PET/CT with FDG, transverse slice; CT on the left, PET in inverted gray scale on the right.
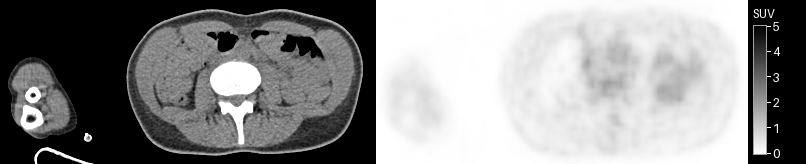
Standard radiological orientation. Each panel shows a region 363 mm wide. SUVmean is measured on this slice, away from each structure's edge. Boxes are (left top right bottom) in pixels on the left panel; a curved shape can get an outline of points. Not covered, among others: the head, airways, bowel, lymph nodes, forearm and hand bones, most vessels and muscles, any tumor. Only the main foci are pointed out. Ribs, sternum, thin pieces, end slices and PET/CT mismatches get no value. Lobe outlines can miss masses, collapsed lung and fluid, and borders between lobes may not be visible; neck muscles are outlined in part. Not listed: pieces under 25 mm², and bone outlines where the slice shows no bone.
Abdomen.
[{"structure": "aorta", "location": "(237 48 248 58)"}, {"structure": "left deep back muscles", "location": "(246 111 296 144)", "uptake": "SUVmean 0.4"}, {"structure": "right deep back muscles", "location": "(181 116 236 144)", "uptake": "SUVmean 0.5"}, {"structure": "left psoas", "location": "(261 65 279 101)", "uptake": "SUVmean 0.6"}, {"structure": "right psoas", "location": "(195 71 211 106)", "uptake": "SUVmean 0.5"}, {"structure": "vertebra", "location": "(210 63 260 95) and outline 222,103 233,107 244,103 252,106 252,111 247,111 241,116 243,142 239,143 238,127 233,116 229,112 221,111", "uptake": "SUVmean 0.9"}]